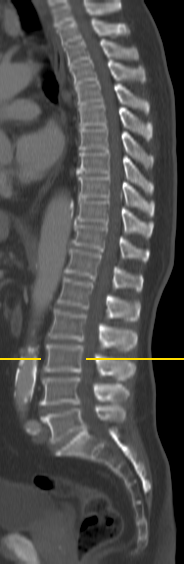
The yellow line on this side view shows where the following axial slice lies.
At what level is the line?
The line crosses the L3 vertebral body.
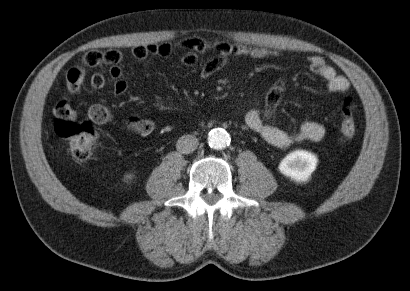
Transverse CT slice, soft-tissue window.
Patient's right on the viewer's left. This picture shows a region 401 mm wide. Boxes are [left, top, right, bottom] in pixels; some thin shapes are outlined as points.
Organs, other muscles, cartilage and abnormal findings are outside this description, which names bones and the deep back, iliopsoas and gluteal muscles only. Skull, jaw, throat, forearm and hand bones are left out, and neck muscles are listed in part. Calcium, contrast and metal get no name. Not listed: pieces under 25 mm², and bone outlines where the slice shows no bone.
The part of L2 is at [198, 208, 203, 213]. L3 vertebra at outline 204,158 220,158 226,161 230,172 230,188 233,193 257,203 238,205 231,208 229,214 224,207 214,208 210,225 212,237 210,237 208,212 203,205 195,208 195,214 188,213 187,209 181,205 165,205 165,201 187,193 190,188 191,166. The left deep back muscles are at [216, 209, 280, 260]. Right deep back muscles: [139, 209, 206, 262]. Left psoas: [238, 152, 273, 197]. Right psoas at [147, 152, 184, 197].